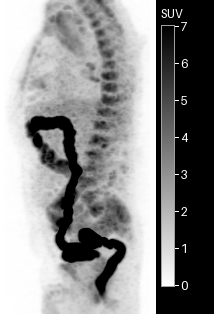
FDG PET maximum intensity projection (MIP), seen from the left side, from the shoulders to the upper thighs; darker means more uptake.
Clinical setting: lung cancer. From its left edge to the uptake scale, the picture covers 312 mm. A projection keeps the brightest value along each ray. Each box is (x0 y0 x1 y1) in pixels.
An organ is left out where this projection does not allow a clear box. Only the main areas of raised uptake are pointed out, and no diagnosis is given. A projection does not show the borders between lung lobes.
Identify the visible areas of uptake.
Urinary bladder (55 227 115 275): peak over SUV 7, where the scale ends. Kidney region (70 131 113 194): peak SUV 6.1 in this picture.
Focal uptake at the level of the lower neck, at (94 0 115 19): peak SUV 5.5 in this picture. There is a focus of increased uptake at the level of the chest (peak SUV 4.8 in this picture), at (75 0 98 20). An area of increased uptake lies at the level of the chest, covering (55 10 85 56); peak SUV 4.7 in this picture. Focal uptake at the level of the chest, at (87 75 100 83): peak SUV 4.7 in this picture. Focal uptake at the level of the chest, at (85 61 96 74): peak SUV 4.4 in this picture. A focus of increased uptake lies at the level of the chest, at (59 94 65 100); peak SUV 4.1 in this picture.
Further areas of uptake project over the abdomen or pelvis at (24 115 83 246), (93 238 126 299) and (82 227 93 230); brightest of these: peak over SUV 7, where the scale ends.